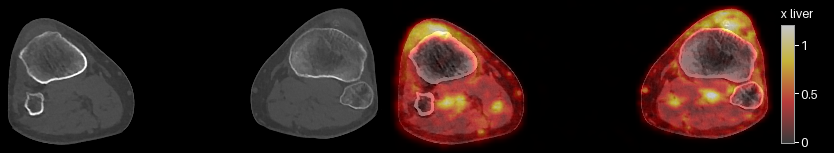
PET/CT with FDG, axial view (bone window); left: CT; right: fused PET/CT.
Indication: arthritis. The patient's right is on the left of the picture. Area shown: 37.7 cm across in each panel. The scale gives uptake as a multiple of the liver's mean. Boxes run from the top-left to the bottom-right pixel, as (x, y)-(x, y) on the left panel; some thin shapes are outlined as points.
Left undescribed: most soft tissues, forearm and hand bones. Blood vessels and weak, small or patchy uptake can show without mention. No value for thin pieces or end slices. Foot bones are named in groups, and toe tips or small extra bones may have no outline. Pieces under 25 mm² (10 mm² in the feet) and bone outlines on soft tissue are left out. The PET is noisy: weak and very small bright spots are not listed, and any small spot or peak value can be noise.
Level of the knees.
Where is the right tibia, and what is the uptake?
At (20, 30)-(86, 83); mean uptake 0.1 times the liver's.
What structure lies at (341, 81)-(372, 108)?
Left fibula, mean uptake 0.1 times the liver's.
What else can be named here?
Right fibula: (24, 93)-(43, 115); mean uptake 0.2 times the liver's
Left tibia: (290, 26)-(366, 81); mean uptake 0.1 times the liver's
A focus of increased uptake lies in the left knee region, at (314, 91)-(328, 101); peak above 1.2 times the liver's mean, the top of the scale. A blood vessel, other physiologic uptake, inflammation or a lesion can look like this.